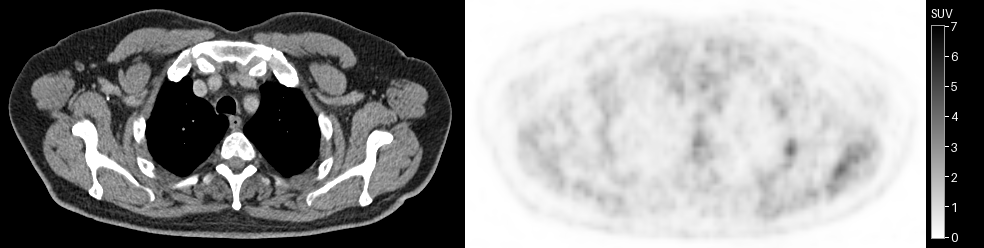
PET/CT with FDG, axial view; CT on the left, PET in inverted gray scale on the right.
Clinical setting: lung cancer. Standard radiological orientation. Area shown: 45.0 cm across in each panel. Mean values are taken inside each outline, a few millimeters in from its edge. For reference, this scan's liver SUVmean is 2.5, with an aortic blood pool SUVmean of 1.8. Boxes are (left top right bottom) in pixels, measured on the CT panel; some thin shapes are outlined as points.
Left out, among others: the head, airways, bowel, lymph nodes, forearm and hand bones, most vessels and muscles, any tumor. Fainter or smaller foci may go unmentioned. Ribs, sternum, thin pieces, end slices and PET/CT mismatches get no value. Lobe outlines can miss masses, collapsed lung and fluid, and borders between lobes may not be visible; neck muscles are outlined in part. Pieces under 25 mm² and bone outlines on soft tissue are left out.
The slice passes through the chest.
[{"structure": "left lower lobe", "location": "(260 148 316 175)", "uptake": "SUVmean 0.6, well below the liver"}, {"structure": "left upper lobe", "location": "(243 84 319 150)", "uptake": "SUVmean 0.6, well below the liver"}, {"structure": "right upper lobe", "location": "(146 77 227 175)", "uptake": "SUVmean 0.6, well below the liver"}, {"structure": "left deep back muscles", "location": "(242 177 273 203)", "uptake": "SUVmean 1.0"}, {"structure": "right deep back muscles", "location": "(194 177 230 201)", "uptake": "SUVmean 0.9"}, {"structure": "left clavicle", "location": "(249 62 266 75)"}, {"structure": "right clavicle", "location": "(196 58 213 71)"}, {"structure": "left scapula", "location": "outline 376,130 389,133 392,139 376,151 375,165 367,185 370,202 362,205 359,201 364,180 358,175 336,183 313,198 314,191 364,160 368,137", "uptake": "SUVmean 1.1"}, {"structure": "right scapula", "location": "outline 85,120 96,130 99,150 140,186 150,189 152,200 145,189 136,186 122,173 105,167 96,172 102,189 100,198 90,193 93,178 85,159 85,142 72,132 76,123", "uptake": "SUVmean 1.1"}, {"structure": "sternum", "location": "(202 41 262 64)"}, {"structure": "vertebra", "location": "(221 133 254 160) and outline 217,167 228,170 232,175 240,175 244,170 256,169 253,174 240,182 237,209 232,206 234,193 231,184 217,171", "uptake": "SUVmean 2.1"}, {"structure": "right ribs", "location": "(168 50 192 81) and (134 119 144 141) and (137 159 153 176) and (179 177 196 185)"}, {"structure": "left ribs", "location": "(269 50 298 86) and (319 116 332 138) and (317 159 332 178)"}]
Focal uptake at the level of the chest, 14 cm left of the midline, next to the left scapula, at (372 165 380 174): peak SUV 4.2 in this picture.